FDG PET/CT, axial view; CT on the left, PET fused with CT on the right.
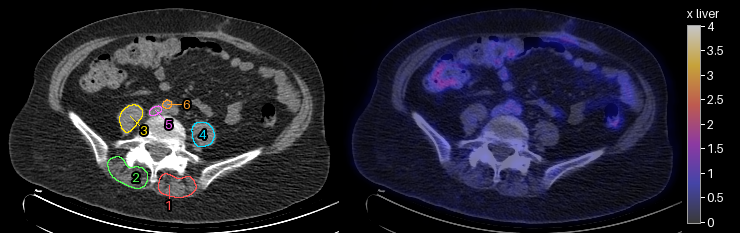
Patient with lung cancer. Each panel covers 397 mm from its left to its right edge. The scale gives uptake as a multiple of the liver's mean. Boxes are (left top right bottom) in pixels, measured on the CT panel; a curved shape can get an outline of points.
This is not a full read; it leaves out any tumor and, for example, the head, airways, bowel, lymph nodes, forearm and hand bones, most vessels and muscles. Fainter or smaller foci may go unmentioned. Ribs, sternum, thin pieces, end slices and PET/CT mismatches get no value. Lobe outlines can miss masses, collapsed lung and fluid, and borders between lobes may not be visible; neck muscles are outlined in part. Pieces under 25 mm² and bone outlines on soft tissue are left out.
Level of the iliac crests.
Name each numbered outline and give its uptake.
1: left deep back muscles, mean uptake 0.4 times the liver's
2: right deep back muscles, mean uptake 0.4 times the liver's
3: right psoas, mean uptake 0.5 times the liver's
4: left psoas, mean uptake 0.3 times the liver's
5: right common iliac vein
6: right common iliac artery
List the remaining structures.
Left common iliac artery: (170 106 178 115)
Left ilium: outline 256,150 259,153 253,158 224,170 206,186 203,184 201,177 206,168; mean uptake 0.6 times the liver's
Right ilium: outline 71,113 106,145 104,161 97,161 92,144 75,126 70,117; mean uptake 0.6 times the liver's
Vertebrae (parts of two levels): (155 116 182 130) and outline 142,132 150,132 161,139 177,140 198,160 180,161 177,168 160,168 156,171 156,180 151,181 151,169 144,162 132,157 129,148 116,146 117,142 134,139